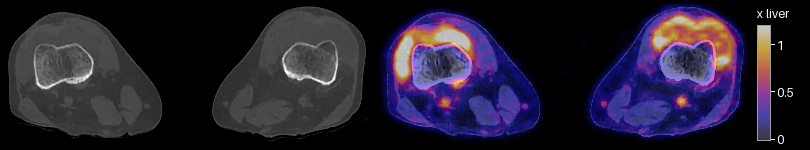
FDG PET/CT, axial slice (bone window); left: CT; right: fused PET/CT.
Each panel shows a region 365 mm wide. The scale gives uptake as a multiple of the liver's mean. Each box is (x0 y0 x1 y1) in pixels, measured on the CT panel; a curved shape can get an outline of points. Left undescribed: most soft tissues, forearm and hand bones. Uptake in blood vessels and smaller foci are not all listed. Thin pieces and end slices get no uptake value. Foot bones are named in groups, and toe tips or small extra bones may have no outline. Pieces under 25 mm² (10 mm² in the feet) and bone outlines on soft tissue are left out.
Knee region.
Outlined structures:
- Left femur: (280 38 339 84); mean uptake 0.1 times the liver's
- Right femur: (33 42 95 89); mean uptake 0.1 times the liver's outside the focus
An area of increased uptake lies in the right knee region, next to the right femur, covering (17 26 93 79); peak above 1.2 times the liver's mean, the top of the scale. Increased uptake in the left knee region, next to the left femur covers (274 15 345 49) (peak above 1.2 times the liver's mean, the top of the scale). Focal uptake in the left knee region, next to the left femur, at (337 32 352 68): peak above 1.2 times the liver's mean, the top of the scale. There is a focus of increased uptake in the left knee region, next to the left femur (peak uptake 1.0 times the liver's mean), at (335 41 343 48). A focus of increased uptake lies in the left knee region, next to the left femur, at (320 34 329 39); peak uptake 0.9 times the liver's mean. A focus of increased uptake lies at the edge of the right femur, at (75 80 84 86); peak uptake 0.9 times the liver's mean. Blood vessels and other physiologic uptake can look like this, as can disease.